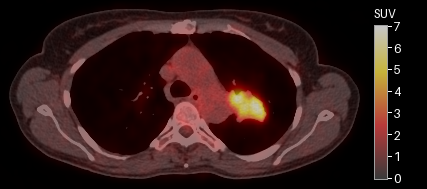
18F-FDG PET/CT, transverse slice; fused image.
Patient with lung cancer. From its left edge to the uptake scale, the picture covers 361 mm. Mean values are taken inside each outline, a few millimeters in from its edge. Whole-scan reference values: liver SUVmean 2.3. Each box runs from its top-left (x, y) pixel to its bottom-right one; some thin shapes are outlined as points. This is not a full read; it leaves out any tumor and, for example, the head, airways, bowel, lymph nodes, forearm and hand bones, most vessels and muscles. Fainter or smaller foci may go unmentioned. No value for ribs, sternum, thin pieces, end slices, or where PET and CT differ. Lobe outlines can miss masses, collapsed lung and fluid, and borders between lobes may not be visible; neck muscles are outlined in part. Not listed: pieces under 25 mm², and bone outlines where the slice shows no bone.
Thoracic level.
Lower lobe of the left lung, (210, 120) to (286, 153), mean SUV 0.6, well below the liver. Lower lobe of the right lung at (119, 127) to (163, 153). The upper lobe of the left lung is at (192, 33) to (295, 127), mean SUV 0.5, well below the liver. Upper lobe of the right lung, (70, 33) to (186, 152), mean SUV 0.4, well below the liver. Aorta (173, 47) to (228, 123): mean SUV 1.6, below the liver. The left paraspinal muscles are at (189, 145) to (217, 164), mean SUV 0.7. The right paraspinal muscles are at (153, 144) to (182, 164), mean SUV 0.8. Left scapula at outline (324, 110) (331, 112) (332, 116) (329, 119) (319, 121) (303, 141) (288, 150) (275, 163) (284, 150) (297, 143) (311, 130) (318, 115). The right scapula is at outline (41, 105) (46, 105) (51, 110) (60, 129) (69, 138) (81, 144) (90, 153) (92, 159) (79, 146) (63, 136) (50, 116) (38, 111) (38, 107). Sternum: (170, 20) to (195, 33). Vertebra, outline (184, 102) (197, 110) (198, 129) (215, 142) (217, 150) (200, 141) (188, 144) (170, 141) (162, 149) (156, 149) (156, 142) (173, 129) (173, 111), mean SUV 1.4. Right ribs: (70, 59) to (83, 72) and (64, 91) to (69, 107) and (150, 120) to (171, 146) and (79, 128) to (129, 158). Left ribs: (229, 28) to (248, 38) and (289, 70) to (299, 86) and (292, 108) to (300, 129) and (201, 120) to (226, 150) and (236, 145) to (279, 160).
There is a focus of increased uptake in the left lung field, in or next to the upper lobe of the left lung (SUV up to 6.7 here), at (230, 89) to (266, 119).